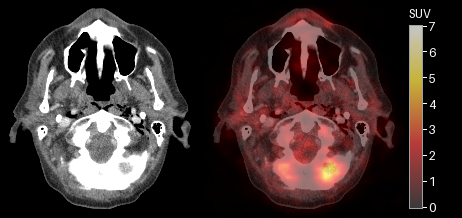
[18F]FDG PET/CT, axial view; left: CT; right: fused PET/CT.
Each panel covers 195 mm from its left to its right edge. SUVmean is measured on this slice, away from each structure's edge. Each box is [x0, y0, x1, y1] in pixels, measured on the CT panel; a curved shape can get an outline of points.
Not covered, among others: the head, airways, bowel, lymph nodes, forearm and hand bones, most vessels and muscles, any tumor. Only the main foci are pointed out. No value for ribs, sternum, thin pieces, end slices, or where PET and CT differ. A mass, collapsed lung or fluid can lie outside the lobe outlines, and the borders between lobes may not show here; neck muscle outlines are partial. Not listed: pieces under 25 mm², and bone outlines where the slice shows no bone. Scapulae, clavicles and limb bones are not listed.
Level of the upper cervical spine.
On this slice:
Cervical vertebrae (parts of two levels): [71, 110, 133, 132] and [97, 119, 108, 131]; SUVmean 1.2
There is a focus of increased uptake at the level of the upper neck, left of the midline, behind the spine (peak SUV 5.6 in this picture), at [113, 159, 136, 182]. Focal uptake at the level of the upper neck, right of the midline, behind the spine, at [74, 163, 87, 178]: peak SUV 3.4 in this picture.